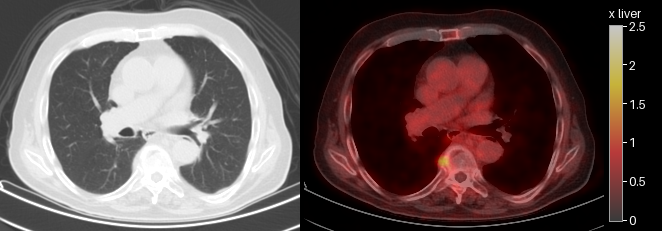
[18F]FDG PET/CT, transverse slice (lung window); left: CT; right: fused PET/CT.
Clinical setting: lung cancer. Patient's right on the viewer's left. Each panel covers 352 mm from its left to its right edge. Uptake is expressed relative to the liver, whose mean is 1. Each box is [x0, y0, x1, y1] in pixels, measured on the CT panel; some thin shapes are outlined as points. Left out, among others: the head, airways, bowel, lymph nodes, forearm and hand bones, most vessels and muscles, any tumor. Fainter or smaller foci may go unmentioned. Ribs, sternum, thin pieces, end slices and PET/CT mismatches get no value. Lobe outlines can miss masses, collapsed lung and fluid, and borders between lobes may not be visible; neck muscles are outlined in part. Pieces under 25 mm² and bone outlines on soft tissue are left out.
Thoracic level.
| Structure | Location | Uptake |
|---|---|---|
| lower lobe of the left lung | [180, 136, 247, 193] | about 0.2 x liver |
| lower lobe of the right lung | [69, 131, 146, 194] | about 0.3 x liver |
| upper lobe of the left lung | [165, 35, 251, 149] | about 0.2 x liver |
| upper lobe of the right lung | [48, 40, 138, 176] | about 0.2 x liver |
| aorta | [122, 57, 153, 89] and [172, 140, 198, 163] | about 0.7 x liver |
| pulmonary artery | outline 162,58 173,60 181,67 181,75 175,87 161,97 146,118 119,129 112,129 110,120 121,108 156,89 154,64 and [201, 135, 205, 139] | about 0.7 x liver |
| left paraspinal muscles | [160, 190, 191, 208] | about 0.4 x liver |
| right paraspinal muscles | [125, 189, 150, 203] | about 0.4 x liver |
| left scapula | [252, 146, 274, 171] | - |
| right scapula | outline 27,150 40,156 44,164 51,171 51,174 47,174 34,163 27,156 | - |
| sternum | [131, 29, 156, 40] | - |
| vertebrae (parts of three levels) | [142, 148, 152, 157] and outline 153,148 162,150 169,158 172,165 169,178 182,189 181,196 166,186 151,183 143,183 139,188 131,190 145,175 144,161 153,168 158,161 159,166 165,164 165,157 and [147, 186, 162, 197] and [152, 197, 156, 203] | - |
| right ribs | [51, 55, 63, 68] and [40, 99, 47, 122] and [43, 139, 54, 162] and outline 137,169 140,171 140,175 127,191 117,197 104,199 106,195 122,187 134,175 and [57, 171, 77, 193] | - |
| left ribs | [226, 51, 241, 67] and [250, 91, 256, 106] and [252, 121, 258, 141] and [243, 151, 253, 176] and [171, 171, 179, 182] and outline 235,186 232,194 219,202 210,202 200,197 216,196 | - |
There is a focus of increased uptake in the chest, right of the midline, next to the lower lobe of the right lung and the spine (up to 1.7 x liver), at [135, 158, 143, 164]. Uptake next to a vertebra can come from degenerative change or muscle, though infection, inflammation or a tumor can look alike.